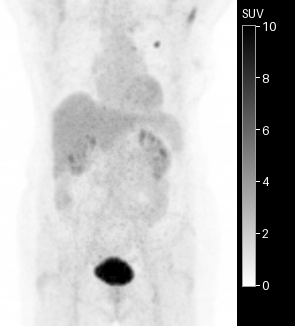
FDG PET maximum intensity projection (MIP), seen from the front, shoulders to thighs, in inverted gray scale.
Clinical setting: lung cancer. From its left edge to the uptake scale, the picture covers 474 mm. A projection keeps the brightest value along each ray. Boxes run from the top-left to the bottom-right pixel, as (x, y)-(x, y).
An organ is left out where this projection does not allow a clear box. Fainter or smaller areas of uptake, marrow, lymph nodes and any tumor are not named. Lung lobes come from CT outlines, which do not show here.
Organs that stand out:
- Heart: (94, 64)-(165, 114); SUV up to 3.4 here
- Liver: (50, 93)-(155, 180); around SUV 2.9 as projected
- Spleen: (148, 113)-(182, 161); around SUV 1.8 as projected
- Left kidney: (133, 124)-(172, 185); SUV up to 5.1 here
- Right kidney: (60, 127)-(101, 177); SUV up to 4.9 here
- Bladder: (93, 256)-(135, 287); peak above the display maximum of SUV 10
There is a focus of increased uptake in the left lung field, in or next to the upper lobe of the left lung (SUV up to 5.4 here), at (154, 41)-(159, 47).